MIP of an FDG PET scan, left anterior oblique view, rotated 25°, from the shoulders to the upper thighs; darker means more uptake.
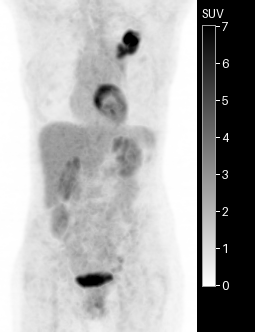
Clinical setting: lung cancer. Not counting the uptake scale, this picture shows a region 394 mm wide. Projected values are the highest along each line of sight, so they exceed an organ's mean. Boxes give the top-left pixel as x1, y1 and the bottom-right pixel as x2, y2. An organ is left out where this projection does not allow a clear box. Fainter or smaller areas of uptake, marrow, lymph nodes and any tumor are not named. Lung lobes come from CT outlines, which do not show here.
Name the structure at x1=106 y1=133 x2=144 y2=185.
Left kidney, peak SUV 4.2 in this picture.
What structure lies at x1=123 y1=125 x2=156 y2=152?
Spleen, projected value about SUV 1.8.
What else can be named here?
Liver: x1=37 y1=122 x2=132 y2=210; projected value about SUV 2.5
Heart: x1=67 y1=71 x2=129 y2=129; peak SUV 6.9 in this picture
Right kidney: x1=51 y1=152 x2=83 y2=204; peak SUV 4.4 in this picture
Urinary bladder: x1=70 y1=271 x2=115 y2=288; peak above SUV 7, the top of the scale
Increased uptake in the left lung field, in or next to the left upper lobe covers x1=115 y1=29 x2=140 y2=60 (peak above SUV 7, the top of the scale).